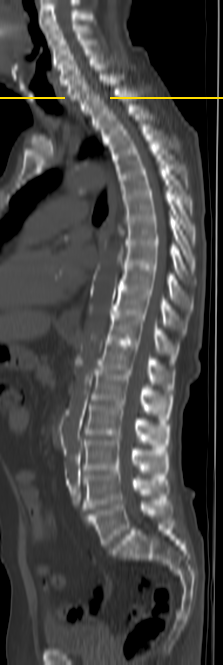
The yellow line on this side view shows where the following axial slice lies.
The slice is at C7.
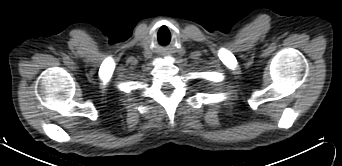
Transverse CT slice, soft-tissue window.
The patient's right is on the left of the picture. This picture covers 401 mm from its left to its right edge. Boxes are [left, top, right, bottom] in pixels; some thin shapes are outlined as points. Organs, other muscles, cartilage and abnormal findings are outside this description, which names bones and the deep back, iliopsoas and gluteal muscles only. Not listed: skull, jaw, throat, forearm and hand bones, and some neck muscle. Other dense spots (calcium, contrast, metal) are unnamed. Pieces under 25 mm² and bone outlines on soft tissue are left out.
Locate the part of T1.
Outline 173,77 180,79 185,90 174,109 171,123 164,106 151,96 142,95 142,92 156,81.
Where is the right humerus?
At [35, 67, 74, 111].
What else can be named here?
Left deep back muscles: [176, 102, 198, 126]
Left clavicle: [219, 49, 236, 68]
Left scapula: [249, 83, 291, 108] and [279, 108, 298, 127]
Part of T2: [187, 96, 200, 107] and [139, 107, 146, 112]
Right clavicle: [100, 57, 113, 82]
Right scapula: [58, 100, 96, 119] and [43, 123, 68, 141]
C7 vertebra: [151, 57, 178, 79]
Left 1st rib: [181, 71, 222, 81]
Left humerus: [270, 48, 308, 92]
Left 2nd rib: [197, 93, 224, 102]
Right deep back muscles: [144, 101, 164, 125]
Right 1st rib: [118, 82, 144, 92]